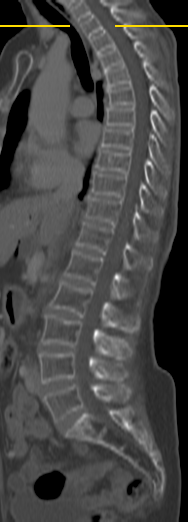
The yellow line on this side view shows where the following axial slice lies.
The line runs through the body of T2.
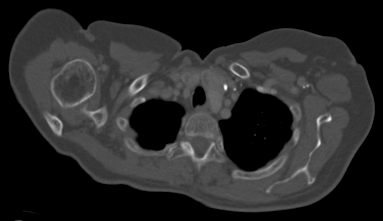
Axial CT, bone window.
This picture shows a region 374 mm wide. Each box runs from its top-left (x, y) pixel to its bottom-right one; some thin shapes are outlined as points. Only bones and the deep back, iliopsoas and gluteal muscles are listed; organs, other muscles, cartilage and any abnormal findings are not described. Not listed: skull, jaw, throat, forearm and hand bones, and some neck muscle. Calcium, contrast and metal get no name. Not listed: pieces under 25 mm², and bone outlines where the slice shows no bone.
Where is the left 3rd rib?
At (294, 129) to (299, 145) and (218, 138) to (222, 150).
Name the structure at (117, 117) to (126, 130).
Right 2nd rib.
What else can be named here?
Left scapula: outline (324, 113) (329, 114) (331, 119) (320, 125) (320, 145) (312, 153) (308, 164) (309, 173) (314, 180) (308, 183) (306, 175) (299, 173) (268, 190) (266, 188) (270, 185) (288, 178) (297, 167) (306, 163) (317, 141) (316, 118)
Part of T3: outline (183, 142) (190, 143) (197, 159) (203, 157) (211, 143) (214, 143) (225, 161) (212, 159) (198, 167) (198, 163) (190, 155) (169, 159) (171, 152) (180, 148)
Left deep back muscles: (201, 163) to (228, 184)
Left clavicle: (229, 63) to (249, 78)
Right 3rd rib: (124, 140) to (163, 155) and (167, 147) to (173, 153)
Right 1st rib: (131, 97) to (145, 107)
Left 4th rib: outline (283, 156) (287, 156) (285, 161) (270, 175) (256, 179) (233, 176) (234, 171) (254, 172) (267, 168)
T2 vertebra: (184, 112) to (217, 138)
Left 1st rib: (257, 86) to (276, 93)
Right humerus: (51, 59) to (95, 108)
Left 2nd rib: (291, 105) to (300, 121)
Right scapula: (79, 103) to (108, 126) and (45, 112) to (62, 135)
Right clavicle: (127, 74) to (148, 96)
Right deep back muscles: (164, 157) to (193, 179)